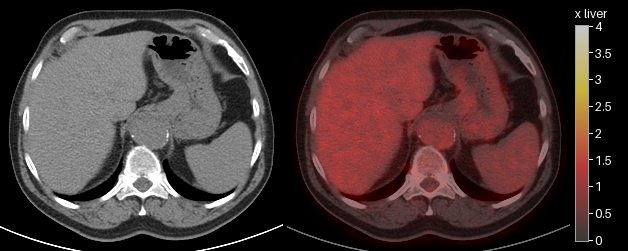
[18F]FDG PET/CT, transverse slice; left: CT; right: fused PET/CT.
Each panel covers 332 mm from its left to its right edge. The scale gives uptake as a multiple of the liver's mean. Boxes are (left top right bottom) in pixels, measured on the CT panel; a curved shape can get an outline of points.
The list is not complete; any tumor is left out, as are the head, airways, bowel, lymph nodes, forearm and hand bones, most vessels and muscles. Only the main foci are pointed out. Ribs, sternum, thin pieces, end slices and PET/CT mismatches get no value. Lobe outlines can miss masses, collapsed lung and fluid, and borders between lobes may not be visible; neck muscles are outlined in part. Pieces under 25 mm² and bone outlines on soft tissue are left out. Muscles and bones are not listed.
Level of the lung bases and upper abdomen.
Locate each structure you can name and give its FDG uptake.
Liver, (30 31 156 193), here 1.0 times the whole liver's mean. Left lower lobe: outline 164,161 170,172 190,187 211,194 230,192 212,200 195,200 181,195 168,181. Right lower lobe at outline 120,165 111,187 101,196 87,200 71,200 59,196 75,196 96,188 106,182. Spleen (185 121 251 192): mean uptake 0.7 times the liver's. Stomach (147 33 221 138): mean uptake 0.6 times the liver's. The aorta is at (129 115 169 147), mean uptake 0.9 times the liver's. The inferior vena cava is at (112 115 119 120).